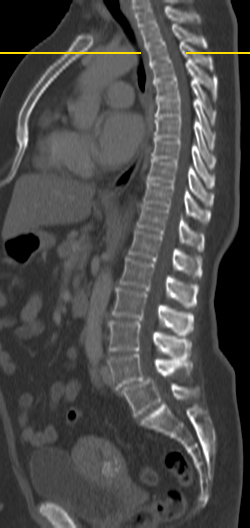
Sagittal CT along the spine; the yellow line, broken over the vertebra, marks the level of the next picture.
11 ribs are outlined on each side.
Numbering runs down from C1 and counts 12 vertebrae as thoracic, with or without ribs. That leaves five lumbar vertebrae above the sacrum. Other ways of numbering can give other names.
The slice is at T3.
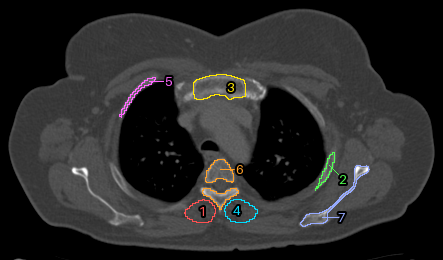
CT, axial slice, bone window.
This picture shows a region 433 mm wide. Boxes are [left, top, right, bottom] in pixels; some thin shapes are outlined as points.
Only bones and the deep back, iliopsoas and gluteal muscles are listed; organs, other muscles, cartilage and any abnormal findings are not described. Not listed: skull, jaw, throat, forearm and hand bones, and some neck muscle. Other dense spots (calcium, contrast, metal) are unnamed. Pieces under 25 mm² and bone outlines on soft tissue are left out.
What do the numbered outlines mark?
1: right deep back muscles
2: left 3rd rib
3: sternum
4: left deep back muscles
5: right 2nd rib
6: T3 vertebra
7: left scapula
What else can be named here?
Left 2nd rib: [286, 87, 325, 128]
Right 3rd rib: [110, 163, 132, 196]
Right 4th rib: [171, 203, 185, 209]
Right scapula: outline 72,167 85,167 91,190 118,212 130,216 138,215 141,223 137,220 110,223 112,211 89,192 85,180 74,174